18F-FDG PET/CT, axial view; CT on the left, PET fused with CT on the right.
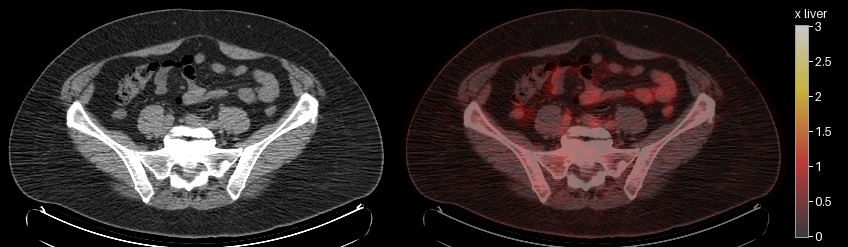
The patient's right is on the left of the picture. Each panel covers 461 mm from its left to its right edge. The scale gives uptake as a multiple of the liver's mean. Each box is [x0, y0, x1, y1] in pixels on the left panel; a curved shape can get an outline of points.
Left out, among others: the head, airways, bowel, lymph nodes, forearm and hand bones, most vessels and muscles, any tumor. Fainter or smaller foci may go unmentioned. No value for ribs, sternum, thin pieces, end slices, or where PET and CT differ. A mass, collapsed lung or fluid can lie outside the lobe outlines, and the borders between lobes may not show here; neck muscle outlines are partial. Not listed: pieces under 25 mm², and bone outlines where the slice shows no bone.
Pelvis.
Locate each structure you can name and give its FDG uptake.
| Structure | Location | Uptake |
|---|---|---|
| left iliac artery | [209, 121, 216, 127] | - |
| right iliac artery | [165, 114, 172, 121] | - |
| left iliac vein | [186, 114, 212, 129] | - |
| right iliac vein | [163, 121, 172, 132] | - |
| left deep back muscles | [194, 183, 226, 208] | mean uptake 0.3 times the liver's |
| right deep back muscles | [154, 186, 184, 208] | mean uptake 0.3 times the liver's |
| left gluteus maximus | [254, 186, 263, 190] | - |
| right gluteus maximus | [114, 186, 134, 197] | - |
| left gluteus medius | [251, 123, 313, 181] | mean uptake 0.2 times the liver's |
| right gluteus medius | outline 72,132 96,140 109,149 121,161 131,182 127,184 95,165 74,144 70,136 | mean uptake 0.3 times the liver's |
| left psoas | [216, 108, 247, 133] | mean uptake 0.3 times the liver's |
| left iliacus | outline 292,107 288,117 271,133 251,144 245,142 255,132 279,119 | - |
| right psoas | [138, 106, 165, 136] | mean uptake 0.3 times the liver's |
| right iliacus | [105, 131, 134, 147] | - |
| left ilium | outline 305,94 316,102 313,121 307,121 272,140 256,158 237,198 233,199 227,187 245,148 264,140 282,125 | mean uptake 0.4 times the liver's |
| right ilium | outline 74,103 80,105 88,119 106,136 134,153 152,189 147,202 136,190 122,158 110,146 67,124 68,110 | mean uptake 0.5 times the liver's |
| sacrum | [136, 140, 241, 190] | mean uptake 0.5 times the liver's |
| vertebra | [174, 127, 210, 136] | - |